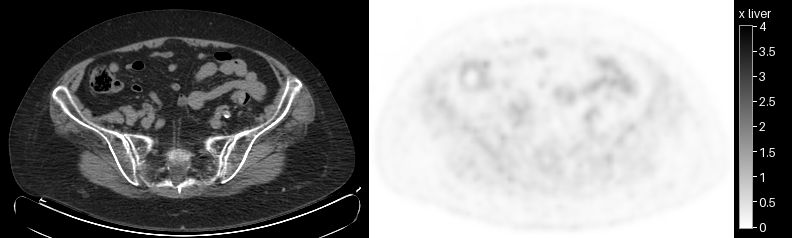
FDG PET/CT, axial slice; CT on the left, PET in inverted gray scale on the right.
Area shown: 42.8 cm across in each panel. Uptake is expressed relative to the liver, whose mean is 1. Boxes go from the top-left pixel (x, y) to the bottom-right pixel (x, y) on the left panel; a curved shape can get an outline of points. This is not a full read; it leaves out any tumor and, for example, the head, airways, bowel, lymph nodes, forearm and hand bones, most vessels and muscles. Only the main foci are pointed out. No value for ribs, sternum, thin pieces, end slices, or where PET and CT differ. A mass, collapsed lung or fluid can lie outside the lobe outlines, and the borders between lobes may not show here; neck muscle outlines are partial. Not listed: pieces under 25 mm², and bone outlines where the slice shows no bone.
Pelvis.
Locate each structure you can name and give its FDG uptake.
[{"structure": "left iliac artery", "location": "(219, 109) to (230, 117)"}, {"structure": "right iliac artery", "location": "(137, 108) to (151, 116)"}, {"structure": "left iliac vein", "location": "(211, 118) to (222, 128)"}, {"structure": "right iliac vein", "location": "(141, 118) to (151, 127)"}, {"structure": "left paraspinal muscles", "location": "(185, 186) to (203, 196)"}, {"structure": "right paraspinal muscles", "location": "(150, 186) to (175, 197)"}, {"structure": "left gluteus maximus", "location": "outline (276, 154) (282, 156) (282, 164) (273, 176) (235, 192) (219, 192) (243, 172)", "uptake": "about 0.3 x liver"}, {"structure": "right gluteus maximus", "location": "(79, 152) to (138, 196)", "uptake": "about 0.4 x liver"}, {"structure": "left gluteus medius", "location": "outline (302, 97) (308, 99) (311, 105) (311, 117) (301, 137) (246, 165) (253, 147) (289, 120)", "uptake": "about 0.3 x liver"}, {"structure": "right gluteus medius", "location": "outline (53, 110) (63, 114) (78, 128) (102, 143) (110, 153) (113, 163) (108, 163) (80, 142) (60, 135) (52, 121)", "uptake": "about 0.3 x liver"}, {"structure": "left gluteus minimus", "location": "(262, 131) to (269, 136)"}, {"structure": "left iliopsoas muscle", "location": "outline (282, 87) (282, 97) (273, 116) (267, 121) (251, 127) (255, 120) (253, 117) (259, 116) (275, 99)"}, {"structure": "right iliopsoas muscle", "location": "(80, 105) to (136, 123)", "uptake": "about 0.4 x liver"}, {"structure": "left iliac bone", "location": "outline (293, 78) (301, 86) (284, 116) (256, 137) (236, 173) (227, 181) (221, 182) (221, 164) (232, 137) (268, 121) (281, 103) (288, 80)", "uptake": "about 0.5 x liver"}, {"structure": "right iliac bone", "location": "outline (59, 86) (66, 87) (76, 108) (88, 121) (126, 135) (125, 139) (135, 163) (136, 185) (129, 182) (121, 172) (105, 139) (71, 118) (55, 101) (53, 91)", "uptake": "about 0.6 x liver"}, {"structure": "sacrum", "location": "(126, 134) to (229, 192)", "uptake": "about 0.5 x liver"}]